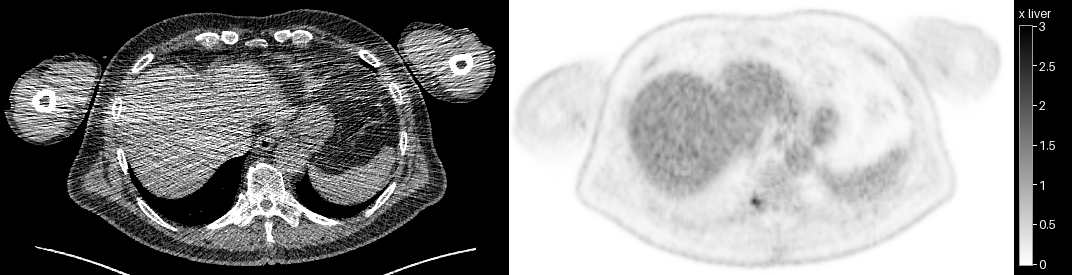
FDG PET/CT, axial slice; left: CT; right: PET, darker meaning more uptake.
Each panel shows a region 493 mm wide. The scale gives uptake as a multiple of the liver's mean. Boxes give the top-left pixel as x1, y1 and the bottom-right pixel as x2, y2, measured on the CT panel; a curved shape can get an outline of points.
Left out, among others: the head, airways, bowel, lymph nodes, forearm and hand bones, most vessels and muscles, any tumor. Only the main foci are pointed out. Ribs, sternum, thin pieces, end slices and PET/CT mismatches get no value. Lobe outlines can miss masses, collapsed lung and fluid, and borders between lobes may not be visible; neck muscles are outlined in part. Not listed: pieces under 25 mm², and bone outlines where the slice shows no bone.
Lower chest and upper abdomen.
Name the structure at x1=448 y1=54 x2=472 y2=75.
Left humerus, mean uptake 0.2 times the liver's.
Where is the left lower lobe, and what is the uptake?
Outline 305,173 317,195 332,204 360,204 380,194 357,214 343,218 324,217 308,210 296,194 295,185; mean uptake 0.3 times the liver's.
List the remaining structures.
Right humerus: x1=32 y1=89 x2=56 y2=112; mean uptake 0.3 times the liver's
Liver: x1=121 y1=66 x2=281 y2=197; here 1.1 times the whole liver's mean
Vertebrae (parts of two levels): x1=235 y1=163 x2=298 y2=225 and x1=265 y1=222 x2=271 y2=241; mean uptake 0.7 times the liver's
Right lower lobe: outline 242,156 237,189 228,210 215,220 197,226 167,220 144,201 130,177 131,170 140,184 158,198 185,198 205,184 224,162; mean uptake 0.3 times the liver's
Left deep back muscles: x1=274 y1=220 x2=325 y2=245; mean uptake 0.3 times the liver's
Left upper lobe: x1=359 y1=61 x2=374 y2=71
Stomach: x1=298 y1=107 x2=332 y2=151; mean uptake 1.0 times the liver's
Right deep back muscles: x1=211 y1=220 x2=264 y2=247; mean uptake 0.3 times the liver's
Left ribs: x1=360 y1=51 x2=378 y2=66 and x1=390 y1=83 x2=401 y2=103 and x1=400 y1=132 x2=406 y2=153 and x1=366 y1=183 x2=394 y2=215 and outline 288,196 308,211 338,222 327,224 311,220 303,213 298,213 287,202
Aorta: x1=273 y1=142 x2=306 y2=174; mean uptake 0.9 times the liver's
Spleen: x1=310 y1=147 x2=392 y2=203; mean uptake 0.8 times the liver's
Inferior vena cava: x1=219 y1=130 x2=251 y2=158; mean uptake 0.9 times the liver's
Right ribs: x1=133 y1=54 x2=151 y2=71 and x1=113 y1=98 x2=120 y2=119 and x1=118 y1=149 x2=127 y2=172 and outline 241,195 245,196 246,205 234,220 216,228 210,227 210,224 224,216 237,204 and x1=138 y1=199 x2=175 y2=230